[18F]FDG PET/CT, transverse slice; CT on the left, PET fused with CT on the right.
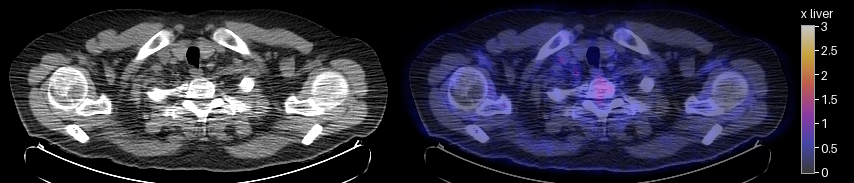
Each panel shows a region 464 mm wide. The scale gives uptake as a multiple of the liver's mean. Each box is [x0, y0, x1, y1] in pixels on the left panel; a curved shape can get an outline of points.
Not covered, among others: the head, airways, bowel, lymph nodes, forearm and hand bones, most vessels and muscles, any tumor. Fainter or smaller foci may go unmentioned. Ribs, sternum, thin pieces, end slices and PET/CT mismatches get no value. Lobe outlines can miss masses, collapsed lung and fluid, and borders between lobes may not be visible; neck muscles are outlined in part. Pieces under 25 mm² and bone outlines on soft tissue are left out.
Level of the thoracic inlet.
The left lobe of the thyroid is at [191, 42, 214, 58]. The right lobe of the thyroid is at [172, 41, 190, 60]. The left paraspinal muscles are at [208, 113, 231, 136], about 0.5 x liver. Right paraspinal muscles [172, 113, 197, 137]: about 0.4 x liver. The left clavicle is at [216, 30, 249, 54], about 0.3 x liver. Right clavicle, [136, 32, 168, 61], about 0.5 x liver. The left humerus is at [310, 71, 348, 111], about 0.2 x liver. The right humerus is at [47, 67, 87, 111], about 0.3 x liver. Left scapula [285, 95, 324, 115] and [303, 124, 322, 143]: about 0.5 x liver. Right scapula, [73, 95, 110, 115] and [64, 125, 87, 141], about 0.6 x liver. The vertebrae (parts of two levels) are at [187, 78, 214, 97] and [210, 99, 234, 114] and [184, 101, 193, 105] and outline 183,103 193,105 198,109 203,109 208,105 216,106 208,112 205,121 202,122 199,121 196,114 185,107 and [172, 107, 181, 116], about 1.0 x liver. The right ribs are at [149, 87, 182, 100] and [166, 109, 171, 115]. Left ribs at [238, 78, 252, 92] and [224, 96, 245, 111].